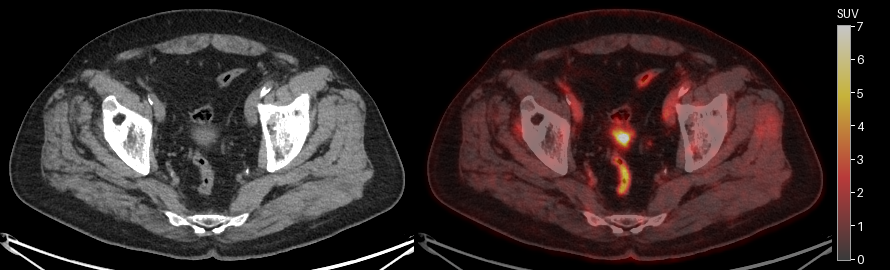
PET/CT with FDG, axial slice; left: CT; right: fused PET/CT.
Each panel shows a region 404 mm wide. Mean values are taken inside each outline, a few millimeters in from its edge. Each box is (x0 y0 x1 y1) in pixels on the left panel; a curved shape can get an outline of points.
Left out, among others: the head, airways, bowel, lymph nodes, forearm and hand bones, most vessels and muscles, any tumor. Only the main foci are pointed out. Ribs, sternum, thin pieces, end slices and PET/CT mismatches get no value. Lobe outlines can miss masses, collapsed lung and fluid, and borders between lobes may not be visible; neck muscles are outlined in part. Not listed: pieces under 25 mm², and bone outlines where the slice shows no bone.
Pelvic level.
[{"structure": "urinary bladder", "location": "(193 128 215 143)"}, {"structure": "left external iliac or femoral artery", "location": "(260 81 273 95)"}, {"structure": "right external iliac or femoral artery", "location": "(148 94 156 104)"}, {"structure": "left external iliac or femoral vein", "location": "(244 90 261 125)", "uptake": "SUVmean 2.1"}, {"structure": "right external iliac vein", "location": "(154 101 164 122)"}, {"structure": "left gluteus maximus", "location": "(246 176 364 236)", "uptake": "SUVmean 0.7"}, {"structure": "right gluteus maximus", "location": "outline 53,171 86,177 135,198 157,211 166,220 168,231 154,233 54,187 49,180", "uptake": "SUVmean 0.7"}, {"structure": "left gluteus medius", "location": "(289 103 364 182)", "uptake": "SUVmean 1.2"}, {"structure": "right gluteus medius", "location": "(43 107 92 172)", "uptake": "SUVmean 0.7"}, {"structure": "left gluteus minimus", "location": "outline 323,99 333,103 329,132 306,159 297,163 296,159 315,127", "uptake": "SUVmean 0.9"}, {"structure": "right gluteus minimus", "location": "outline 78,100 87,103 93,130 123,162 125,169 101,161 81,140 72,117", "uptake": "SUVmean 0.9"}, {"structure": "left iliopsoas", "location": "(268 71 324 104)", "uptake": "SUVmean 0.7"}, {"structure": "right iliopsoas", "location": "(93 76 148 117)", "uptake": "SUVmean 0.7"}, {"structure": "left ilium and acetabulum", "location": "(258 94 309 171)", "uptake": "SUVmean 1.0"}, {"structure": "right ilium and acetabulum", "location": "(102 96 150 174)", "uptake": "SUVmean 0.8"}, {"structure": "sacrum", "location": "(166 211 247 232)", "uptake": "SUVmean 1.0"}]
There is also increased uptake at (202 167 209 191) (peak SUV 5.4 in this picture), outside the named organs.